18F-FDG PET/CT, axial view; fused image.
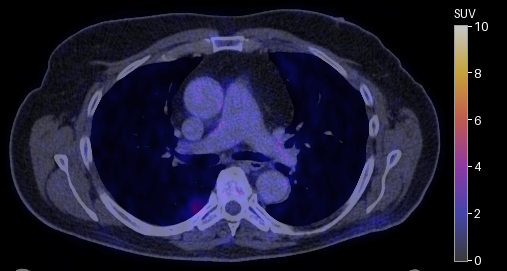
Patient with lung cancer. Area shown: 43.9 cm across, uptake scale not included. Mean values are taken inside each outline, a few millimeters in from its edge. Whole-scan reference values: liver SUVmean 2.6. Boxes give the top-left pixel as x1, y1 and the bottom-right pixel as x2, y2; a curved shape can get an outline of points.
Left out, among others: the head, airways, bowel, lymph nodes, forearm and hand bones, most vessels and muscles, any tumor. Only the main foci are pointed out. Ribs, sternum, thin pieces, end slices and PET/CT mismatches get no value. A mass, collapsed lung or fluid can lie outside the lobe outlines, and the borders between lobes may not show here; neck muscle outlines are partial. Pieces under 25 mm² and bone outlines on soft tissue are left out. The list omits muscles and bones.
The slice passes through the chest.
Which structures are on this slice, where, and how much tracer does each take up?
Left lower lobe, x1=267 y1=161 x2=360 y2=225, SUVmean 0.7, well below the liver. Right lower lobe x1=108 y1=164 x2=223 y2=225: SUVmean 0.7, well below the liver. The left upper lobe is at x1=270 y1=54 x2=368 y2=173, SUVmean 0.6, well below the liver. The right upper lobe is at x1=91 y1=58 x2=200 y2=188, SUVmean 0.5, well below the liver. Aorta, x1=184 y1=78 x2=223 y2=117 and x1=256 y1=169 x2=289 y2=202, SUVmean 1.7, below the liver. The pulmonary artery is at outline 236,80 246,84 264,128 295,152 292,165 265,156 243,139 217,150 193,151 193,147 215,130 224,110 228,86, SUVmean 1.7, below the liver.